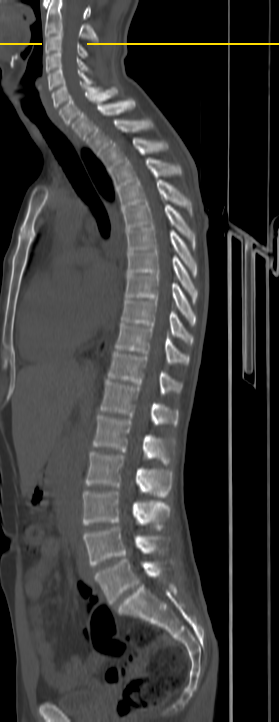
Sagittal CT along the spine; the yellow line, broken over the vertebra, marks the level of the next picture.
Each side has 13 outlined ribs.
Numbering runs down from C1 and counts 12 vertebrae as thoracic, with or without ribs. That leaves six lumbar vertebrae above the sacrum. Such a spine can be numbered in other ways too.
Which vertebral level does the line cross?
The line crosses the C3 vertebral body.
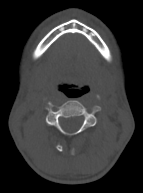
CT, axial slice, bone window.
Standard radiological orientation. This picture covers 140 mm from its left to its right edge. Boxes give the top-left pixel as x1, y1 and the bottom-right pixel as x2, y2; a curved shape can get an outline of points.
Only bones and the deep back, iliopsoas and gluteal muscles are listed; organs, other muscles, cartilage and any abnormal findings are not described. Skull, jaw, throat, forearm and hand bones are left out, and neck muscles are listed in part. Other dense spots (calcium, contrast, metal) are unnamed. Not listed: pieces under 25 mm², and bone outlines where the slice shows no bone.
The part of C2 is at x1=56 y1=144 x2=61 y2=150. C3 vertebra: x1=45 y1=100 x2=100 y2=133.